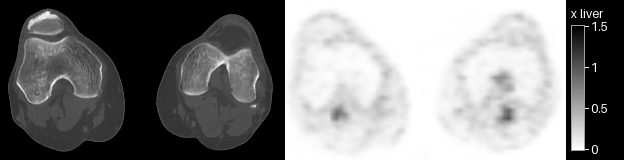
18F-FDG PET/CT, transverse slice (bone window); left: CT; right: PET, darker meaning more uptake.
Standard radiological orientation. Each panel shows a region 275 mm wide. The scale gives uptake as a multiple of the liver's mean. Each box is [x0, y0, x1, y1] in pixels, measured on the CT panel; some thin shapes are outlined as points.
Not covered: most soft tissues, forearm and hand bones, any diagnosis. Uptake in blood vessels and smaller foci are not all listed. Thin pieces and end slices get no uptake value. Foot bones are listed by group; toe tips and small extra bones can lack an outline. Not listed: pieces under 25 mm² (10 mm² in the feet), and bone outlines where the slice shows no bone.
At or near the knees.
| Structure | Location | Uptake |
|---|---|---|
| left femur | [180, 42, 259, 102] | about 0.1 x liver |
| right femur | [16, 36, 102, 104] | about 0.1 x liver |
| right kneecap | [28, 11, 61, 33] | about 0.1 x liver |